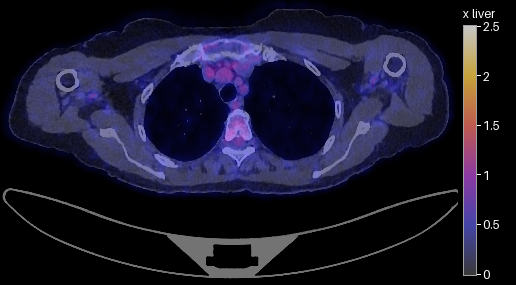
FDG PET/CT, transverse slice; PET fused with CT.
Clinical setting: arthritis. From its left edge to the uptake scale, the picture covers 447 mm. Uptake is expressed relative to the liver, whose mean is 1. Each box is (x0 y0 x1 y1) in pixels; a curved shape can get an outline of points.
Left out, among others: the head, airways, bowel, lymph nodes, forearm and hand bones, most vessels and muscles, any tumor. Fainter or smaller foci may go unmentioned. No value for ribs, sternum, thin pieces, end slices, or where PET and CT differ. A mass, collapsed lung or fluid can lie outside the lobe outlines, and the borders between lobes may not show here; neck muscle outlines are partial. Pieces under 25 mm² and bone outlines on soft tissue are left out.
Chest.
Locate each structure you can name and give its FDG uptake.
Outlined structures:
Left lower lobe: (277 152 311 159)
Left upper lobe: (245 58 336 153); mean uptake 0.1 times the liver's
Right upper lobe: (143 63 228 160); mean uptake 0.1 times the liver's
Left deep back muscles: (242 155 269 172); mean uptake 0.4 times the liver's
Right deep back muscles: (207 155 235 174); mean uptake 0.4 times the liver's
Left humerus: (384 52 406 76); mean uptake 0.3 times the liver's
Right humerus: (56 68 78 91); mean uptake 0.2 times the liver's
Left scapula: outline 360,123 368,124 368,131 353,141 345,159 325,173 315,177 315,172 330,167 344,156
Right scapula: outline 100,129 113,129 129,158 148,169 161,172 164,177 154,176 141,166 135,165 126,157 122,146 115,139 103,137 100,134
Sternum: (201 40 253 59)
Vertebra: (225 112 251 140) and (223 147 254 168); mean uptake 0.8 times the liver's
Right ribs: (170 45 200 71) and (142 85 152 103) and (139 125 146 141) and (156 155 178 168)
Left ribs: (262 48 286 61) and (305 61 320 77) and (334 102 340 118) and (322 136 333 154)